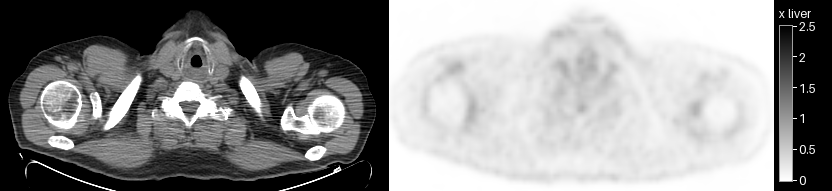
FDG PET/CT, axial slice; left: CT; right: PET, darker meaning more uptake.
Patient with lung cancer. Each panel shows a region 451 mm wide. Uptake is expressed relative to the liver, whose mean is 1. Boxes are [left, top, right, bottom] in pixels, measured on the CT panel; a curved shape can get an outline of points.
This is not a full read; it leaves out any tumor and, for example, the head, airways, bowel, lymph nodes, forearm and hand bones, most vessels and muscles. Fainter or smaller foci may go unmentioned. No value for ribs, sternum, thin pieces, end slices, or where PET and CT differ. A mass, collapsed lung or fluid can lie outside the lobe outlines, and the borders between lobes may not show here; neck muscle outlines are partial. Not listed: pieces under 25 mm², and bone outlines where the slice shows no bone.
Level of the thoracic inlet.
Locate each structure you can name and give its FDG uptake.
[{"structure": "left deep back muscles", "location": "[193, 120, 220, 146]", "uptake": "mean uptake 0.3 times the liver's"}, {"structure": "right deep back muscles", "location": "[155, 118, 181, 143]", "uptake": "mean uptake 0.3 times the liver's"}, {"structure": "left clavicle", "location": "[241, 78, 260, 111]"}, {"structure": "right clavicle", "location": "outline 136,78 137,86 127,109 115,124 105,129 99,123 109,117 115,104"}, {"structure": "left humerus", "location": "[307, 94, 345, 133]", "uptake": "mean uptake 0.1 times the liver's"}, {"structure": "right humerus", "location": "[41, 80, 82, 129]", "uptake": "mean uptake 0.2 times the liver's"}, {"structure": "left scapula", "location": "[281, 107, 316, 134] and [306, 146, 326, 159]", "uptake": "mean uptake 0.4 times the liver's"}, {"structure": "right scapula", "location": "[48, 135, 72, 148] and [91, 94, 102, 123] and [76, 114, 85, 124]", "uptake": "mean uptake 0.2 times the liver's"}, {"structure": "vertebrae (parts of three levels)", "location": "[180, 82, 196, 87] and [159, 87, 218, 124] and [205, 106, 227, 120] and [152, 109, 162, 119]"}]